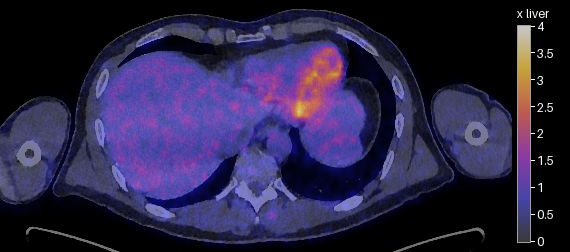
[18F]FDG PET/CT, axial view; fused image.
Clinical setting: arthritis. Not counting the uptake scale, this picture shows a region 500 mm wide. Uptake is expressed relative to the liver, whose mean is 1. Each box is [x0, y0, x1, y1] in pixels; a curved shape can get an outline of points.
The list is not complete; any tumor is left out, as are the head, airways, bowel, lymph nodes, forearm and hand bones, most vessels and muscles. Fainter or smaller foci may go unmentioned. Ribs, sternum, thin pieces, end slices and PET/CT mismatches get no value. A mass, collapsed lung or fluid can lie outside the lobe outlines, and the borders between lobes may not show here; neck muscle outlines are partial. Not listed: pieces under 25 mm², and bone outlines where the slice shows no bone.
Lower chest and upper abdomen.
The liver is at [103, 51, 283, 199] and [328, 92, 346, 116], mean uptake on this slice 1.0 times the whole liver's mean. Lower lobe of the left lung outline 385,75 392,84 395,98 395,125 377,176 346,199 312,199 296,193 282,176 282,166 292,153 292,134 304,156 324,169 346,170 363,163 382,133 384,95 375,77: about 0.3 x liver. Lower lobe of the right lung: outline 233,157 228,180 212,196 180,206 161,206 150,200 175,200 191,194 227,158. The middle lobe of the right lung is at [127, 37, 211, 57]. Upper lobe of the left lung: [348, 40, 386, 77]. Spleen [318, 95, 366, 168]: about 0.9 x liver. The stomach with its contents is at [302, 121, 329, 156], about 0.9 x liver. Heart muscle, [289, 42, 342, 114], up to 3.6 x liver. Left ventricle: [315, 50, 334, 78]. The right ventricle is at [238, 42, 316, 98], about 0.9 x liver. The aorta is at [267, 132, 291, 157], about 0.9 x liver. IVC, [222, 131, 249, 153], about 0.7 x liver. Left paraspinal muscles, [261, 201, 322, 229], about 0.5 x liver. The right paraspinal muscles are at [192, 199, 251, 229], about 0.5 x liver. The left humerus is at [465, 121, 489, 145], about 0.3 x liver. Right humerus [17, 141, 40, 166]: about 0.2 x liver. Sternum at [237, 33, 263, 42]. The vertebrae (parts of two levels) are at [236, 149, 272, 173] and [238, 175, 254, 194] and [261, 178, 274, 194] and [236, 192, 275, 211]. The right ribs are at [137, 29, 162, 46] and [95, 70, 108, 97] and [95, 119, 103, 146] and [112, 165, 126, 191] and [214, 178, 237, 199] and [146, 204, 174, 217]. Left ribs: [338, 29, 377, 55] and [392, 76, 402, 98] and [395, 115, 404, 137] and [380, 152, 393, 178] and [274, 178, 296, 200] and [334, 196, 360, 209].